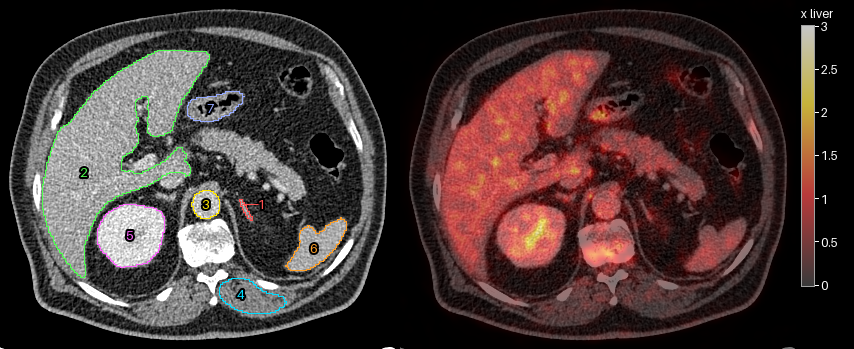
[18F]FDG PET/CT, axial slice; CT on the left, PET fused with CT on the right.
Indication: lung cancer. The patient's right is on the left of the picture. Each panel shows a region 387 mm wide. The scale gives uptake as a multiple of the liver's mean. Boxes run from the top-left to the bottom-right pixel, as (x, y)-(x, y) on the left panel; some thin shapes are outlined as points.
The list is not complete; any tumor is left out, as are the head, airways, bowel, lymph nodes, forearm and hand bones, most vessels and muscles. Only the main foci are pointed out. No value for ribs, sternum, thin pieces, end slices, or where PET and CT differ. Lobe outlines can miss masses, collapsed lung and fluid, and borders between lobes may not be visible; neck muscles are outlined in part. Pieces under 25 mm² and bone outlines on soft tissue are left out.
Abdominal level.
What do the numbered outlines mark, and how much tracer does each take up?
1: left adrenal gland
2: liver, here 1.0 times the whole liver's mean
3: aorta, mean uptake 0.9 times the liver's
4: left deep back muscles, mean uptake 0.2 times the liver's
5: right kidney, mean uptake 1.2 times the liver's
6: spleen, mean uptake 0.7 times the liver's
7: stomach, mean uptake 0.6 times the liver's
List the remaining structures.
Right adrenal gland: (156, 191)-(175, 200)
Pancreas: outline (202, 128) (235, 131) (240, 137) (261, 142) (280, 164) (292, 168) (301, 177) (303, 195) (293, 200) (287, 187) (269, 170) (257, 167) (242, 172) (226, 153) (193, 143) (191, 139); mean uptake 0.6 times the liver's
Inferior vena cava: (160, 173)-(184, 187); mean uptake 0.8 times the liver's
Portal and splenic vein: (131, 153)-(158, 170) and (268, 176)-(286, 192); mean uptake 0.7 times the liver's
Right deep back muscles: (142, 284)-(207, 321); mean uptake 0.3 times the liver's
Vertebrae (parts of two levels): (205, 225)-(216, 229) and (181, 240)-(233, 266) and (197, 270)-(227, 293) and (210, 296)-(216, 304)
Right ribs: (34, 173)-(39, 206) and (79, 282)-(124, 304) and (156, 288)-(171, 300)
Left ribs: (350, 119)-(361, 149) and (325, 239)-(352, 273) and (258, 281)-(278, 287)
Increased uptake in or close to the right kidney lies at (127, 220)-(144, 246); peak uptake 2.6 times the liver's mean.